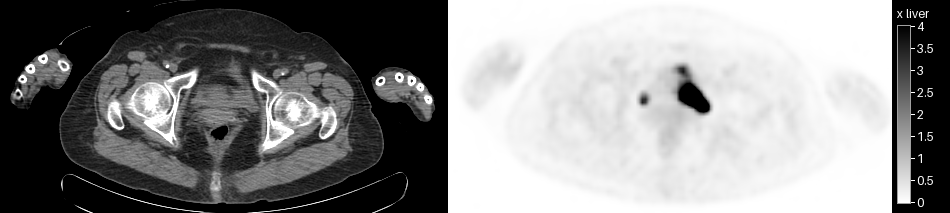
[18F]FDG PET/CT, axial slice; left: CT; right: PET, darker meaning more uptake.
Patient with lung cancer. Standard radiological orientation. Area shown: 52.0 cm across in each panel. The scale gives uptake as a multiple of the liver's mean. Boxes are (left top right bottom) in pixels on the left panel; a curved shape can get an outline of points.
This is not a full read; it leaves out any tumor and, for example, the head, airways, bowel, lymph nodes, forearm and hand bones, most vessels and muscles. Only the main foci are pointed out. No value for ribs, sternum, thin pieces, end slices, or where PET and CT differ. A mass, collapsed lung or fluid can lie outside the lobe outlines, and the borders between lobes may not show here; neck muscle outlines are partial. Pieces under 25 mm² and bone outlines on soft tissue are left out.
The slice passes through the pelvis.
Structures:
Urinary bladder: (220 89 255 110) and (192 92 212 104) and (232 67 239 77); peak above 4 times the liver's mean, the top of the scale
Left femoral artery: (281 68 287 74)
Right femoral artery: (163 61 168 67)
Left femoral vein: (273 69 280 78)
Right femoral vein: (169 64 177 72)
Left gluteus maximus: (237 133 348 191); mean uptake 0.3 times the liver's
Right gluteus maximus: (95 127 195 185); mean uptake 0.3 times the liver's
Right gluteus medius: (97 83 109 115); mean uptake 0.4 times the liver's
Left iliopsoas: (285 72 310 94); mean uptake 0.3 times the liver's
Right iliopsoas: (140 61 164 78); mean uptake 0.4 times the liver's
Left hip bone around the acetabulum: outline 254,72 280,89 281,93 271,105 271,110 293,130 291,135 263,151 260,149 267,134 266,96 255,87; mean uptake 0.5 times the liver's
Right hip bone around the acetabulum: outline 193,71 196,72 194,82 179,94 172,127 175,142 172,144 147,126 145,120 161,114 172,105 173,97 164,82; mean uptake 0.5 times the liver's
Coccyx or lowest sacrum: (211 181 219 189)
Left femur: (274 92 336 137); mean uptake 0.2 times the liver's
Right femur: (127 82 169 119) and (108 101 122 128); mean uptake 0.4 times the liver's
On PET there is increased uptake at (192 95 199 104) and (229 66 261 113), in or next to the urinary bladder (highest among them: peak above 4 times the liver's mean, the top of the scale).